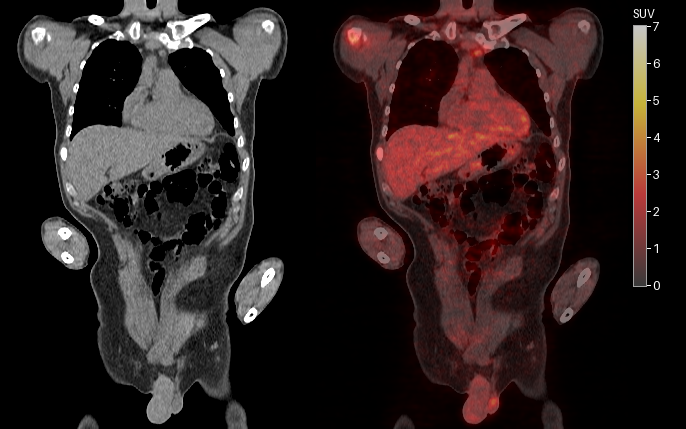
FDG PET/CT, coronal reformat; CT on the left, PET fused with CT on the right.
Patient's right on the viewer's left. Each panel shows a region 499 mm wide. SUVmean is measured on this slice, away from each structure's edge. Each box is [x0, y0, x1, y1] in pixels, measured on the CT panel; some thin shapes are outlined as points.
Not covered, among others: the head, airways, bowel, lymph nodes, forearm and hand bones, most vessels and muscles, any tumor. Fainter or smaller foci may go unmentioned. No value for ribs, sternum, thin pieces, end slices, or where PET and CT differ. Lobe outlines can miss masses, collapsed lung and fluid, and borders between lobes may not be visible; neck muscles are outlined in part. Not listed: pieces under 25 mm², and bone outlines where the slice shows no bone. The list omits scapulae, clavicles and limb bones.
The plane lies in the front part of the trunk.
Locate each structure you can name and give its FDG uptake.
Liver [66, 126, 184, 199]: SUVmean 2.1. Right middle lobe [70, 88, 131, 138]: SUVmean 0.6, well below the liver. Left upper lobe [168, 49, 234, 134]: SUVmean 0.4, well below the liver. The right upper lobe is at [77, 39, 140, 93], SUVmean 0.5, well below the liver. Stomach [141, 139, 203, 181]: SUVmean 1.2, below the liver. Myocardium outline 183,96 201,99 212,112 213,128 206,136 192,134 175,123 171,111 172,105: SUVmean 2.1, similar to the liver. Right atrium [122, 82, 146, 126]: SUVmean 1.3, below the liver. The left ventricle is at [183, 103, 210, 132], SUVmean 1.9, similar to the liver. Right ventricle [141, 82, 187, 134]: SUVmean 1.8, similar to the liver. Aorta: [141, 56, 154, 83]. Pulmonary artery [157, 69, 177, 85]: SUVmean 1.6, below the liver. Sternum: [158, 34, 175, 48]. Right ribs: [110, 32, 121, 40] and [92, 43, 97, 48] and [80, 62, 84, 68] and [74, 84, 78, 93] and [69, 107, 73, 115] and [66, 126, 70, 136] and [61, 148, 65, 158] and [66, 184, 71, 188]. Left ribs at [185, 37, 191, 48] and [206, 49, 212, 55] and [219, 69, 223, 78] and [228, 94, 231, 102] and [233, 118, 236, 128] and [237, 137, 242, 145] and [243, 157, 248, 169] and [235, 187, 242, 198].
There is a focus of increased uptake at the level of the chest, 19 cm right of the midline (peak SUV 3.3 in this picture), at [33, 36, 40, 42].